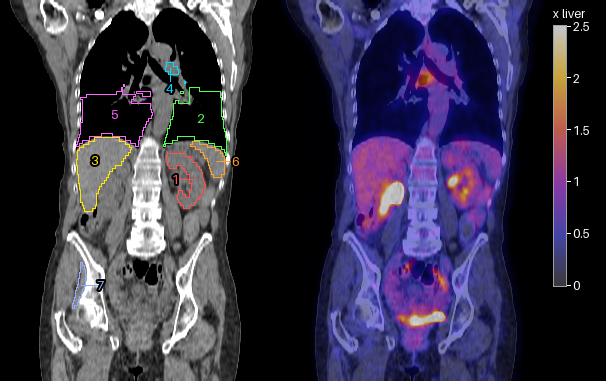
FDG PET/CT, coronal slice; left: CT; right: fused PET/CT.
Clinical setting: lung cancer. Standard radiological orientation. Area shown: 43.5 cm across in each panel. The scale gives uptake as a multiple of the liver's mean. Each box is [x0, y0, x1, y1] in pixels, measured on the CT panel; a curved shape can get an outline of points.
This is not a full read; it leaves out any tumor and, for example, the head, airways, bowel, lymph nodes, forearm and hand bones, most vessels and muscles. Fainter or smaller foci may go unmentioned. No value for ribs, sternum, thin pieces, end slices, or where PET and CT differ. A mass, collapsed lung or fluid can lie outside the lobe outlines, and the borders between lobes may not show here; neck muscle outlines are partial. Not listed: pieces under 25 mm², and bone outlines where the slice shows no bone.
The plane lies in the middle of the trunk.
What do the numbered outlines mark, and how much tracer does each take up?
1: left kidney, mean uptake 1.1 times the liver's
2: left lower lobe, mean uptake 0.3 times the liver's
3: liver, mean uptake on this slice 1.1 times the whole liver's mean
4: pulmonary artery, mean uptake 0.7 times the liver's
5: right lower lobe, mean uptake 0.3 times the liver's
6: spleen, mean uptake 0.8 times the liver's
7: right gluteus minimus
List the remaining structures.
Right kidney: [99, 175, 116, 211] and [120, 166, 128, 171]; above 2.5 times the liver's mean, the top of the scale
Right middle lobe: [99, 87, 120, 93]
Left upper lobe: [153, 9, 220, 90]; mean uptake 0.2 times the liver's
Right upper lobe: [80, 12, 147, 96]; mean uptake 0.2 times the liver's
Stomach: [179, 144, 188, 146]
Left atrium: [156, 91, 161, 99]
Aorta: [153, 97, 172, 136] and [156, 44, 172, 55]; mean uptake 0.7 times the liver's
Left iliac vein: [165, 253, 174, 271]
Right iliac vein: outline 121,253 123,258 121,258 120,261 117,262 114,274 110,274 110,265 112,264 114,259 117,259 118,256 121,255
Left gluteus maximus: [216, 290, 224, 318]
Left gluteus medius: [197, 244, 218, 305]; mean uptake 0.3 times the liver's
Right gluteus medius: [56, 244, 77, 308]; mean uptake 0.3 times the liver's
Left gluteus minimus: [193, 284, 201, 302]
Left psoas: [162, 175, 180, 239]; mean uptake 0.3 times the liver's
Left iliacus: [180, 244, 194, 264]
Right psoas: [105, 181, 130, 255]; mean uptake 0.5 times the liver's
Right iliopsoas: [90, 247, 105, 264]
Left ilium, acetabulum and ischium: outline 203,234 210,234 211,239 200,250 195,259 191,275 191,293 197,309 196,321 188,328 184,336 174,340 169,352 162,352 163,340 170,340 173,336 175,319 181,299 176,286 178,272 180,269 184,269 189,259 192,258; mean uptake 0.4 times the liver's
Right ilium and acetabulum: outline 72,231 78,234 93,261 100,265 104,272 101,296 107,319 106,330 103,330 102,327 95,327 92,324 94,318 92,309 88,308 87,305 80,305 86,286 87,269 79,250 71,243 70,239 67,239 68,234 71,234; mean uptake 0.5 times the liver's
Right inferior pubic (ischiopubic) ramus and ischium: [110, 337, 118, 349]
Sacrum: [126, 240, 163, 258]; mean uptake 0.6 times the liver's
Left clavicle: [188, 0, 205, 8]
Right clavicle: [95, 12, 102, 18]
Right femur: [55, 312, 81, 352] and [78, 303, 95, 321]; mean uptake 0.3 times the liver's
Left humerus: [222, 0, 232, 11]
Right humerus: [40, 0, 67, 33]; mean uptake 0.1 times the liver's
Left scapula: [200, 0, 231, 43] and [231, 62, 236, 90]; mean uptake 0.4 times the liver's
Right scapula: [77, 16, 82, 18]
Vertebrae (parts of 8 levels): [133, 0, 161, 15] and [141, 16, 153, 24] and [142, 137, 155, 146] and [136, 147, 160, 168] and [132, 166, 160, 183] and [132, 184, 161, 205] and [132, 206, 160, 227] and [131, 225, 164, 243]; mean uptake 0.7 times the liver's
Right ribs: [126, 6, 132, 8] and [101, 19, 110, 30] and [88, 41, 93, 49] and [79, 62, 82, 68] and [76, 75, 79, 83] and [75, 91, 79, 96] and [77, 103, 79, 111] and [78, 119, 80, 127] and [73, 141, 75, 152] and [72, 162, 74, 174] and [73, 184, 77, 193]
Left ribs: [169, 0, 185, 11] and [156, 6, 159, 15] and [199, 25, 204, 30] and [212, 44, 216, 52] and [217, 59, 221, 68] and [221, 75, 223, 83] and [222, 91, 224, 99] and [223, 109, 225, 118] and [226, 131, 229, 140] and [226, 153, 229, 165] and [220, 181, 223, 186] and [212, 200, 214, 205]
On PET there is increased uptake at [172, 175, 181, 186] and [188, 190, 190, 196], in or next to the left kidney (brightest of these: peak above 2.5 times the liver's mean, the top of the scale). Increased uptake in or close to the right kidney lies at [103, 181, 127, 214]; peak above 2.5 times the liver's mean, the top of the scale.
There is a focus of increased uptake in the chest, near the midline (peak uptake 1.8 times the liver's mean), at [141, 72, 156, 83].
Further areas of uptake in the abdomen or pelvis: [133, 312, 169, 324]; peak above 2.5 times the liver's mean, the top of the scale.